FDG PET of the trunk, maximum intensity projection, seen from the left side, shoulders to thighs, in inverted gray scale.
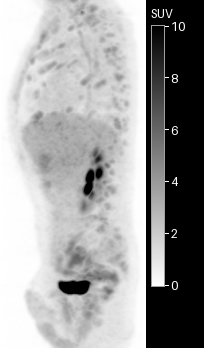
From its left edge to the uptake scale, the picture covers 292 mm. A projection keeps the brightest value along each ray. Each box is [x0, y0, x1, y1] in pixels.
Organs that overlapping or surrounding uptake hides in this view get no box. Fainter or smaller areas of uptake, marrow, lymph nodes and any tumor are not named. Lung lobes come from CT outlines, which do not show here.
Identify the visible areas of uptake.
Liver [19, 110, 118, 198]: projected value about SUV 3.1. Urinary bladder, [53, 271, 98, 300], peak above SUV 10, the top of the scale. The kidney region is at [71, 139, 109, 218], peak above SUV 10, the top of the scale.
An area of increased uptake lies at the level of the pelvis, covering [64, 241, 87, 269]; peak SUV 6.2 in this picture. There is a focus of increased uptake at the level of the chest (peak SUV 5.1 in this picture), at [33, 112, 42, 119]. A focus of increased uptake lies at the level of the pelvis, at [84, 256, 92, 269]; peak SUV 4.8 in this picture.
Further areas of uptake project over the abdomen or pelvis at [92, 269, 117, 282], [102, 286, 113, 296], [61, 268, 74, 276] and [82, 267, 88, 273]; highest among them: peak SUV 5.7 in this picture.